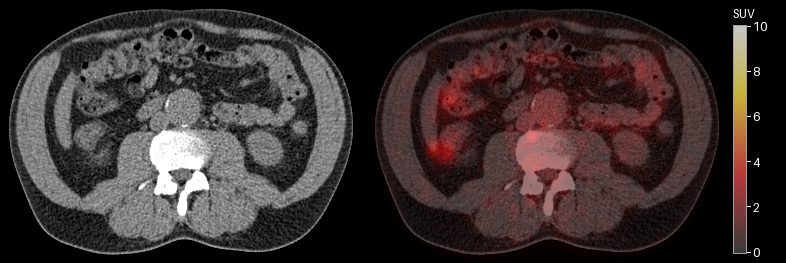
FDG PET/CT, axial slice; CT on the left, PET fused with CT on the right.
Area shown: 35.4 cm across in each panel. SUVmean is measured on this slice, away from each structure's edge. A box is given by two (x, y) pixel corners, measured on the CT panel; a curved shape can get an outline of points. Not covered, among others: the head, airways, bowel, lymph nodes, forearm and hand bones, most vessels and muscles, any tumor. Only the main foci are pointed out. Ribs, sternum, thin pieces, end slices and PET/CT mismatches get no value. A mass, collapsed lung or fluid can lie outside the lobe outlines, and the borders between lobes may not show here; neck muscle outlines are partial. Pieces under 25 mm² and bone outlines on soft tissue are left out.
Abdomen.
Anatomy and uptake:
- Left kidney: (248, 131)-(281, 164)
- Liver: (55, 73)-(75, 147)
- Aorta: (165, 90)-(200, 124); SUVmean 1.8
- Inferior vena cava: (150, 113)-(167, 130); SUVmean 1.7
- Left deep back muscles: (190, 183)-(252, 233); SUVmean 0.7
- Right deep back muscles: (112, 191)-(174, 236); SUVmean 0.7
- Left psoas: (210, 131)-(243, 175); SUVmean 0.9
- Right psoas: (116, 133)-(149, 181); SUVmean 0.7
- Vertebrae (parts of two levels): (150, 131)-(203, 193) and (193, 171)-(207, 189) and (178, 179)-(201, 213) and (164, 182)-(175, 193); SUVmean 1.8